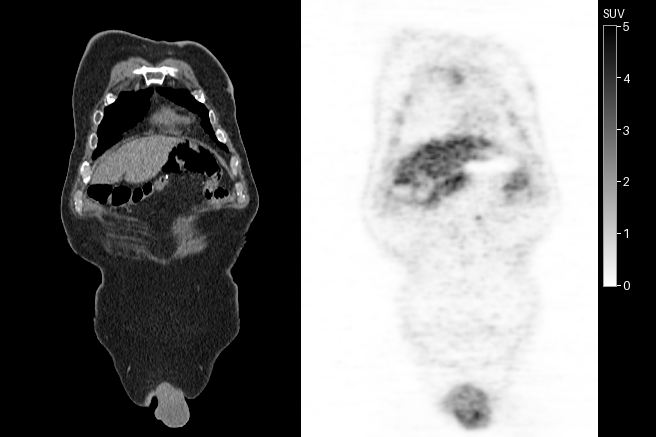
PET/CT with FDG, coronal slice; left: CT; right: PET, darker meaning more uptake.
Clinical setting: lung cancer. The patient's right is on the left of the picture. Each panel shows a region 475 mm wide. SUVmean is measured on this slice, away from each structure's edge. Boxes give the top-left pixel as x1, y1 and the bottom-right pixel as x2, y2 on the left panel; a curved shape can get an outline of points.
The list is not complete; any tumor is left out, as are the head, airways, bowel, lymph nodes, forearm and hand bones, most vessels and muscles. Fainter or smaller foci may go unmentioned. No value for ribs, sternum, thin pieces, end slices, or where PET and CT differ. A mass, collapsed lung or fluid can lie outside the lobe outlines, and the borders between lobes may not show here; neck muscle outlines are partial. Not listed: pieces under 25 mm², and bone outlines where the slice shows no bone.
The plane lies in the front part of the trunk.
Liver, x1=91 y1=137 x2=183 y2=183, SUVmean 3.0. The right middle lobe is at x1=93 y1=92 x2=151 y2=157, SUVmean 0.3, well below the liver. Left upper lobe, outline 157,88 172,90 173,92 178,90 183,90 184,92 186,90 192,98 203,105 207,111 209,125 214,133 214,138 218,143 226,146 226,151 217,145 210,135 205,132 201,125 201,116 198,113 192,112 186,106 182,106 161,95, SUVmean 0.5, well below the liver. Right upper lobe: x1=112 y1=94 x2=136 y2=104 and x1=138 y1=90 x2=151 y2=93. The stomach is at x1=168 y1=141 x2=206 y2=166 and x1=159 y1=176 x2=167 y2=183, SUVmean 1.4; in or next to it: peak SUV 4.5 in this picture. The right ventricle is at x1=154 y1=107 x2=186 y2=134, SUVmean 1.0, well below the liver. Sternum: x1=143 y1=66 x2=164 y2=83. The right ribs are at x1=105 y1=98 x2=109 y2=104 and x1=93 y1=111 x2=102 y2=123 and x1=90 y1=135 x2=96 y2=147 and x1=81 y1=161 x2=86 y2=170. The left ribs are at x1=198 y1=94 x2=203 y2=102 and x1=209 y1=111 x2=214 y2=121 and x1=217 y1=129 x2=225 y2=142.